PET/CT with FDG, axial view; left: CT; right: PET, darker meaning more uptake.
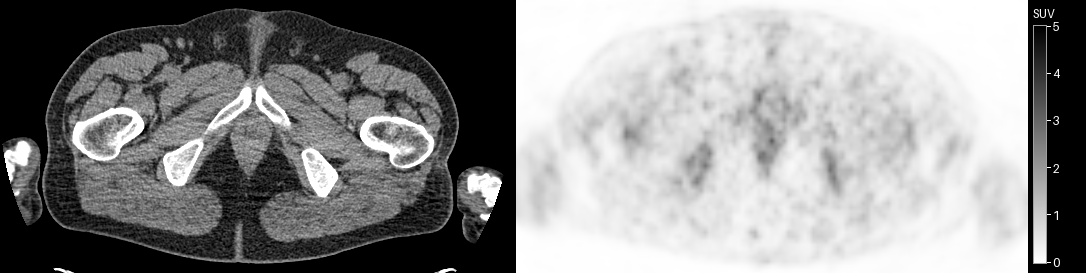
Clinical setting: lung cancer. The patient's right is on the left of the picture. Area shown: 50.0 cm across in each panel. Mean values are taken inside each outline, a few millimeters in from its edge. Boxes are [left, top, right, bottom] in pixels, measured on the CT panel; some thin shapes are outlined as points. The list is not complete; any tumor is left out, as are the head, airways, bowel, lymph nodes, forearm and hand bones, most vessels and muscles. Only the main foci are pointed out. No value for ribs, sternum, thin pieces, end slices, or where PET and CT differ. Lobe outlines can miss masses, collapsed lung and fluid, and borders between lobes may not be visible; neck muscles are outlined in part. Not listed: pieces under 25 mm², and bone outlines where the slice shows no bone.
The slice passes through the pelvis.
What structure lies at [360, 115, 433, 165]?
Left femur, SUVmean 0.9.
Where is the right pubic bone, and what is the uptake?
Outline 244,86 250,88 250,104 227,124 204,133 218,112 233,101; SUVmean 1.8.
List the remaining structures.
Right femur: [72, 107, 143, 160]; SUVmean 1.0
Left ischium: [301, 148, 337, 196]; SUVmean 1.7
Left gluteus maximus: [264, 172, 420, 239]; SUVmean 0.6
Left pubic bone: [255, 83, 290, 131]; SUVmean 1.6
Right iliopsoas: [127, 89, 148, 110]; SUVmean 1.0
Right ischium: [163, 137, 203, 185]; SUVmean 1.8
Right gluteus maximus: [78, 163, 217, 233]; SUVmean 0.6
Left iliopsoas: [352, 97, 382, 114]; SUVmean 0.8